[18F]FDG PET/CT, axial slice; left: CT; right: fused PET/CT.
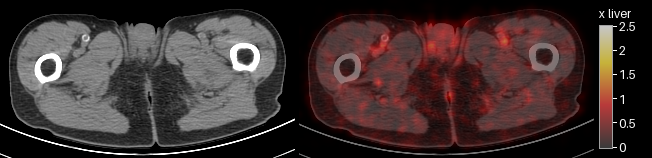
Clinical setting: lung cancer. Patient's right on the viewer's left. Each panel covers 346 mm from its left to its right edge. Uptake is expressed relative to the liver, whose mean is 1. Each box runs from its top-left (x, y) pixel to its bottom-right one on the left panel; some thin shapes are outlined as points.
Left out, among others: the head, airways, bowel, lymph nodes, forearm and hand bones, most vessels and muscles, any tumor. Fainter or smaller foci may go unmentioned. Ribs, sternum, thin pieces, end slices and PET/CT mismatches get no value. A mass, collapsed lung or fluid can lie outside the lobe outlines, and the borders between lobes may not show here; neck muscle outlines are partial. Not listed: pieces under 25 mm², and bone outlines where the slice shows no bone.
Upper thighs.
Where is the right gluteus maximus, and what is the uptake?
At (37, 91) to (126, 131); about 0.3 x liver.
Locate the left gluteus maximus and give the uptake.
At (180, 80) to (253, 130); about 0.3 x liver.
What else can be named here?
Right femur: (34, 53) to (61, 83); about 0.2 x liver
Left femur: (230, 43) to (259, 71); about 0.1 x liver